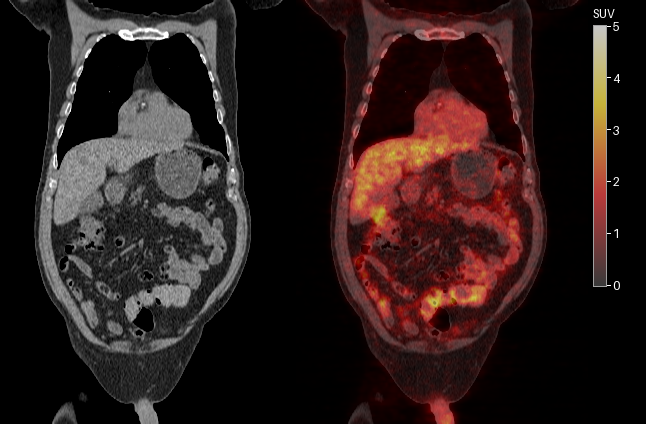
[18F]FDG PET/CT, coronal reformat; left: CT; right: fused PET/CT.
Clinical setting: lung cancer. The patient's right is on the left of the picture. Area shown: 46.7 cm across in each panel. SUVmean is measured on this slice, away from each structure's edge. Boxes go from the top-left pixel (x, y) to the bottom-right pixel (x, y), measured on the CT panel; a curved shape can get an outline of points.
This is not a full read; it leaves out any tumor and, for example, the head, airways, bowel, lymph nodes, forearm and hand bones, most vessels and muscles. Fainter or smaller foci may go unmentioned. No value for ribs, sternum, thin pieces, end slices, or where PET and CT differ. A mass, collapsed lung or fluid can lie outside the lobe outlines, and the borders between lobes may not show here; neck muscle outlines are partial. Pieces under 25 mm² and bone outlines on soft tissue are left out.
The plane lies in the front part of the trunk.
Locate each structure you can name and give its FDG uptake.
Gallbladder (79, 191) to (103, 213): SUVmean about 1.6. Liver (53, 139) to (173, 224): SUVmean about 2.3. Left lower lobe: (220, 150) to (228, 158). The right lower lobe is at outline (94, 131) (106, 131) (110, 133) (110, 136) (90, 138) (71, 145) (64, 152) (59, 164) (57, 164) (57, 146) (60, 139) (62, 141) (64, 139) (73, 139) (82, 133) (93, 133), SUVmean about 0.5. Right middle lobe, (60, 90) to (128, 140), SUVmean about 0.3. Left upper lobe (149, 34) to (225, 149): SUVmean about 0.3. Right upper lobe, (76, 36) to (146, 95), SUVmean about 0.3. Pancreas: (130, 186) to (144, 202). Stomach (154, 146) to (200, 198): SUVmean about 0.7. Myocardium, (155, 105) to (193, 142), SUVmean about 1.7. Right atrium, (116, 96) to (136, 134), SUVmean about 1.4. Left ventricle (163, 111) to (189, 136): SUVmean about 1.8. The right ventricle is at (129, 92) to (168, 140), SUVmean about 1.7. Portal and splenic vein at (109, 163) to (114, 166). Sternum at (130, 28) to (163, 40). The right ribs are at (97, 34) to (103, 40) and (85, 51) to (89, 57) and (76, 66) to (82, 76) and (69, 83) to (75, 93) and (65, 103) to (71, 113) and (57, 126) to (62, 138) and (53, 154) to (56, 168) and (49, 178) to (52, 187). The left ribs are at (187, 36) to (193, 42) and (200, 54) to (205, 63) and (208, 71) to (212, 80) and (213, 90) to (217, 100) and (216, 111) to (222, 123) and (226, 135) to (229, 153).